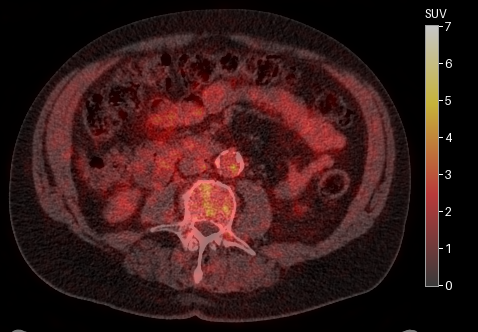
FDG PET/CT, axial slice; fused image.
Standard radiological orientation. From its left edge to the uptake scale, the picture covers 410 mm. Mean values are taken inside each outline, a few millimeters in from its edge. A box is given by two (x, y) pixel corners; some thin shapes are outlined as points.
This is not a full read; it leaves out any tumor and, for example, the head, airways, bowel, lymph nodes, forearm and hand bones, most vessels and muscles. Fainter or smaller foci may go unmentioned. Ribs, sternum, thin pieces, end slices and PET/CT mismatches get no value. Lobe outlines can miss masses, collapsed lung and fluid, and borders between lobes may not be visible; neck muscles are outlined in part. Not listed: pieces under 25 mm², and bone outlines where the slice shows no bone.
Abdomen.
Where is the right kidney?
At (104, 191)-(138, 221).
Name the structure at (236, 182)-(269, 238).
Left psoas muscle, mean SUV 0.9.
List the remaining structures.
Right paraspinal muscles: (127, 237)-(194, 285); mean SUV 0.6
Left paraspinal muscles: (205, 251)-(274, 293); mean SUV 0.9
Vertebrae (parts of two levels): outline (199, 180) (214, 180) (229, 186) (235, 202) (229, 228) (254, 253) (238, 245) (209, 241) (201, 251) (201, 278) (196, 282) (199, 240) (192, 235) (184, 245) (177, 233) (171, 230) (152, 232) (152, 228) (184, 219) (184, 196) and (189, 239)-(197, 250); mean SUV 2.6
Aorta: (215, 151)-(243, 176); mean SUV 2.5
IVC: (179, 159)-(206, 175); mean SUV 1.7
Right psoas muscle: (141, 183)-(175, 222); mean SUV 1.0